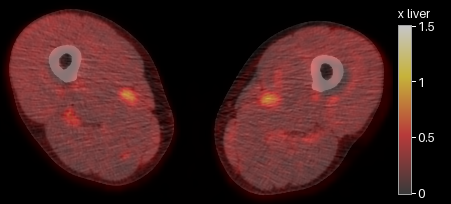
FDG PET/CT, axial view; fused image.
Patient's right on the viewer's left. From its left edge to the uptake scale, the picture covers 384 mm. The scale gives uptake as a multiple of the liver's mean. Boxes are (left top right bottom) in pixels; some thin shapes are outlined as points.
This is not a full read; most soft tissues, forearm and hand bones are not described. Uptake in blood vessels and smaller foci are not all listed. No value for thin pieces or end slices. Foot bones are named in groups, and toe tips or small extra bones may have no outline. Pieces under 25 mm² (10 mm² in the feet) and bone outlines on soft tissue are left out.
The slice passes through the thighs.
| Structure | Location | Uptake |
|---|---|---|
| left femur | (311 55 343 91) | about 0.1 x liver |
| right femur | (49 45 81 82) | about 0.1 x liver |